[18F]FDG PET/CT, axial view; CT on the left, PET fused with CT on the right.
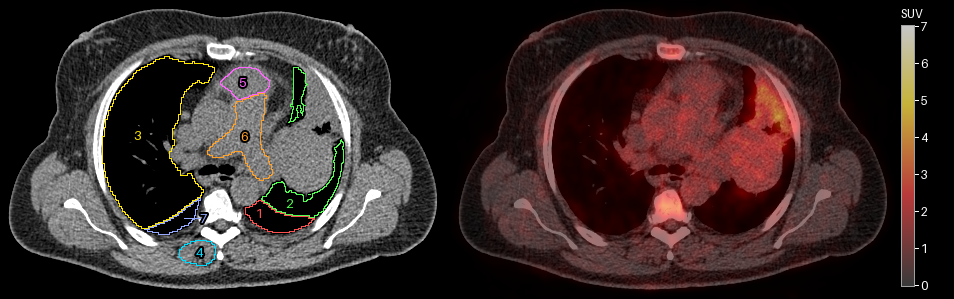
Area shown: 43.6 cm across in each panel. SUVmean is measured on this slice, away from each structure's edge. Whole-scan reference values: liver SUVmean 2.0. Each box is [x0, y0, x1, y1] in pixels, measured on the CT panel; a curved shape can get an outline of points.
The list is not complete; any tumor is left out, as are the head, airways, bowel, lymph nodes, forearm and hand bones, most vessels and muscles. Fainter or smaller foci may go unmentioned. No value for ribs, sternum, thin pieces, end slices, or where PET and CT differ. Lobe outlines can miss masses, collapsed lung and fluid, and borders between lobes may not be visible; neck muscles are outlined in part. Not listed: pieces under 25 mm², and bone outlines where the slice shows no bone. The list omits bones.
The slice passes through the chest.
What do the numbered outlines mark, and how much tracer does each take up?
1: lower lobe of the left lung, mean SUV 0.6, well below the liver
2: upper lobe of the left lung, mean SUV 0.8, below the liver
3: upper lobe of the right lung, mean SUV 0.6, well below the liver
4: right paraspinal muscles, mean SUV 0.8
5: top of the right ventricular outflow tract or start of the pulmonary artery, mean SUV 1.3, below the liver
6: pulmonary artery, mean SUV 1.4, below the liver
7: lower lobe of the right lung
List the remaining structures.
Aorta: [195, 99, 228, 132] and [230, 175, 260, 205]; mean SUV 1.5, below the liver
Left paraspinal muscles: [227, 238, 263, 262]; mean SUV 0.8
Focal uptake in the chest, left of the midline, next to a left rib and the upper lobe of the left lung, at [305, 83, 340, 135]: SUV up to 4.1 here. A focus of increased uptake lies in the chest, left of the midline, next to the upper lobe of the left lung, at [305, 108, 311, 118]; SUV up to 3.3 here.